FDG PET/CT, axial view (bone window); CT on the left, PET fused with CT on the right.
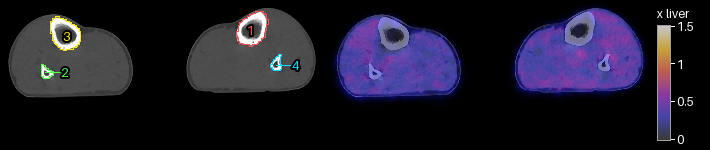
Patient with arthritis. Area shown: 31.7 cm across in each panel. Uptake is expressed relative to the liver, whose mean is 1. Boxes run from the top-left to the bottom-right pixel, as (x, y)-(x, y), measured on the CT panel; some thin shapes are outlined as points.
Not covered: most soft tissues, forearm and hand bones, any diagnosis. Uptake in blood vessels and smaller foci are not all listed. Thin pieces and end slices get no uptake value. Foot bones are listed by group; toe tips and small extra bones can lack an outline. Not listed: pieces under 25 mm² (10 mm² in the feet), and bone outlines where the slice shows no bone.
Lower legs.
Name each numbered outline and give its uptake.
1: left tibia, mean uptake 0.1 times the liver's
2: right fibula
3: right tibia, mean uptake 0.1 times the liver's
4: left fibula